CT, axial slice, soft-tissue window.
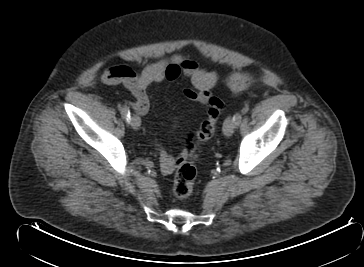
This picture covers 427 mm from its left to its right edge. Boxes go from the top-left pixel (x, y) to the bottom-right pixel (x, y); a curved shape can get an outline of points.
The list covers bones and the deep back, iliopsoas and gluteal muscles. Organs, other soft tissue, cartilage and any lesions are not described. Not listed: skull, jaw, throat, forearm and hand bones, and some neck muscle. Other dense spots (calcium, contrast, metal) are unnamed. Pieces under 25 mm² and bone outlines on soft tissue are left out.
Pelvic level.
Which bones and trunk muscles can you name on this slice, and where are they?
| Structure | Location |
|---|---|
| left ilium | (239, 110) to (286, 173) |
| right ilium | outline (65, 104) (85, 113) (119, 141) (125, 156) (123, 173) (115, 169) (98, 150) (82, 138) (66, 112) |
| sacrum | (144, 207) to (213, 231) |
| left gluteus maximus | (209, 184) to (320, 239) |
| right gluteus maximus | (55, 179) to (147, 236) |
| left gluteus medius | (253, 124) to (332, 185) |
| right gluteus medius | (35, 115) to (112, 182) |
| left gluteus minimus | outline (301, 116) (307, 117) (311, 124) (290, 148) (262, 166) (263, 160) (283, 141) (292, 123) |
| right gluteus minimus | outline (54, 108) (59, 108) (64, 113) (72, 127) (104, 158) (105, 163) (97, 161) (76, 146) (56, 126) (51, 114) |
| left iliopsoas | (240, 94) to (294, 134) |
| right iliopsoas | (68, 93) to (122, 136) |